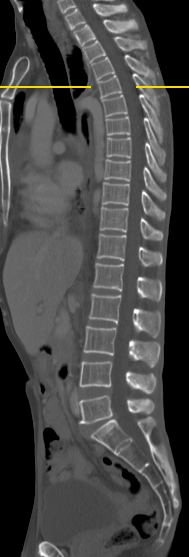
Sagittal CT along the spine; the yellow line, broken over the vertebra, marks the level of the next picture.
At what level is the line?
The line crosses the T5 vertebral body.
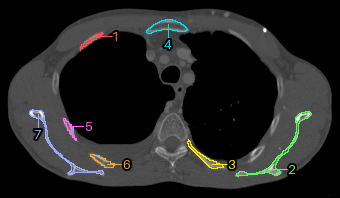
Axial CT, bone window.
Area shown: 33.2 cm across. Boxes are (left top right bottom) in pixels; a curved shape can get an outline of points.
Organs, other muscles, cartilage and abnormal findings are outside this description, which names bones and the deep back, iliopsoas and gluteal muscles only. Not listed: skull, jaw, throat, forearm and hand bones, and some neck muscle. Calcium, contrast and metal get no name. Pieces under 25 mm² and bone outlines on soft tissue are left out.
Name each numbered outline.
1: right 2nd rib
2: left scapula
3: left 6th rib
4: sternum
5: right 4th rib
6: right 5th rib
7: right scapula
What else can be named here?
T5 vertebra: (158 112 186 140) and (155 148 186 167)
Part of T6: (177 146 185 150)
Left 2nd rib: (231 31 250 45)
Left 3rd rib: (277 77 282 97)
Left 4th rib: (271 115 279 134)
Left 5th rib: (247 146 263 162)
Right 3rd rib: (52 72 57 93)
Left deep back muscles: (178 157 202 176)
Right deep back muscles: (138 157 168 174)